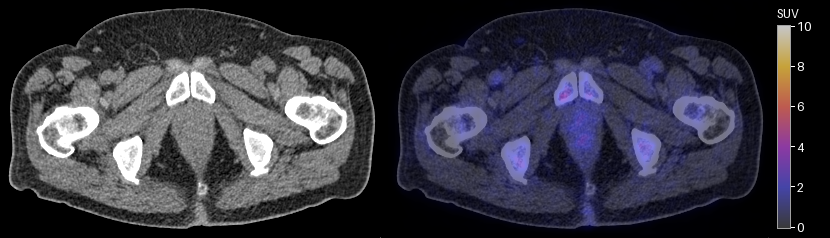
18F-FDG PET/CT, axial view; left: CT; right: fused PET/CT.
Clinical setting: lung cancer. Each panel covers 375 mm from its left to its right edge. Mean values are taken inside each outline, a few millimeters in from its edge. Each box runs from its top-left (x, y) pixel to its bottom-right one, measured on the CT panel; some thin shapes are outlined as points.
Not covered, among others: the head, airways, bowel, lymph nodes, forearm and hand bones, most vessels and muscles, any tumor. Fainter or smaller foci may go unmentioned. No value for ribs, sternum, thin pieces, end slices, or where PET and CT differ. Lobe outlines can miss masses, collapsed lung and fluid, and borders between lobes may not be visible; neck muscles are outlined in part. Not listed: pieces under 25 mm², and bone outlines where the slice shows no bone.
Pelvic level.
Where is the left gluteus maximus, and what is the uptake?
At (219, 144) to (346, 207); SUVmean about 0.5.
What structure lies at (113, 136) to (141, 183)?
Right ischium, SUVmean about 1.8.
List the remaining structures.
Left pubic body: (192, 71) to (214, 104); SUVmean about 1.9
Right iliopsoas: (72, 78) to (100, 101); SUVmean about 0.5
Left ischium: (244, 128) to (272, 175); SUVmean about 1.9
Left iliopsoas: (278, 67) to (306, 90); SUVmean about 0.6
Right gluteus maximus: (36, 156) to (181, 211); SUVmean about 0.5
Right pubic body: (166, 71) to (189, 106); SUVmean about 2.2
Right femur: (37, 106) to (99, 157); SUVmean about 0.8
Left femur: (284, 95) to (346, 143); SUVmean about 0.8
Coccyx or lowest sacrum: (198, 184) to (205, 194)
Left femoral artery: (266, 61) to (272, 69)
Right femoral artery: (102, 71) to (111, 80)